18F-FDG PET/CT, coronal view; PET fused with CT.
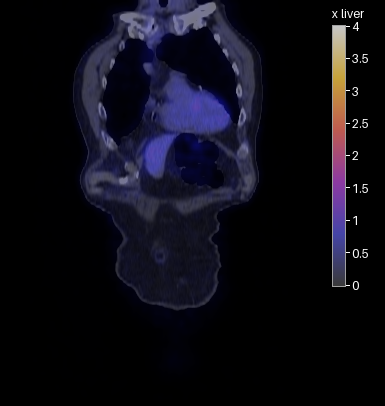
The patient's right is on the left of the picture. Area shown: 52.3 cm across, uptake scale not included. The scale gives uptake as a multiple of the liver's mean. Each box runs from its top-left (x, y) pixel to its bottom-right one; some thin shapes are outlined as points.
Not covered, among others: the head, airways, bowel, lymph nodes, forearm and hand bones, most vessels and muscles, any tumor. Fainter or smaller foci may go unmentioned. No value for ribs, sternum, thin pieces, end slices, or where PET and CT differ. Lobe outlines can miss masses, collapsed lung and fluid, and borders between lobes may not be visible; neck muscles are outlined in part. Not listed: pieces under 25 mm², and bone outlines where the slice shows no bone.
The plane lies in the front part of the trunk.
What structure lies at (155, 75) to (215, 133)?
Right ventricle, about 0.6 x liver.
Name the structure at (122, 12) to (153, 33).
Right clavicle, about 0.3 x liver.
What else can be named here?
Right lobe of the thyroid: (157, 6) to (160, 11)
Left ribs: (194, 22) to (204, 30) and (214, 34) to (219, 43) and (223, 50) to (227, 55) and (232, 66) to (237, 74) and (236, 84) to (241, 96) and (238, 109) to (245, 127) and (241, 144) to (247, 152)
Middle lobe of the right lung: (104, 94) to (148, 143); about 0.1 x liver
Upper lobe of the right lung: (104, 41) to (152, 105); about 0.1 x liver
Left ventricle: (203, 103) to (219, 121)
Right ribs: (129, 28) to (132, 33) and (120, 41) to (124, 49) and (110, 59) to (113, 68) and (103, 78) to (106, 86) and (99, 103) to (105, 118) and (103, 134) to (106, 140)
Upper lobe of the left lung: (157, 28) to (237, 121); about 0.1 x liver
Liver: (146, 134) to (173, 177); mean uptake on this slice 0.8 times the whole liver's mean
Left clavicle: outline (207, 3) (213, 3) (214, 8) (212, 11) (209, 11) (208, 15) (204, 15) (203, 18) (196, 18) (195, 21) (191, 21) (182, 33) (177, 33) (174, 27) (174, 16) (189, 16) (190, 12) (199, 9) (200, 6) (206, 6); about 0.3 x liver
Heart muscle: (192, 94) to (228, 127)
Left lobe of the thyroid: (167, 0) to (171, 8)
Sternum: (149, 25) to (157, 36)
Pulmonary artery: (171, 72) to (174, 77)